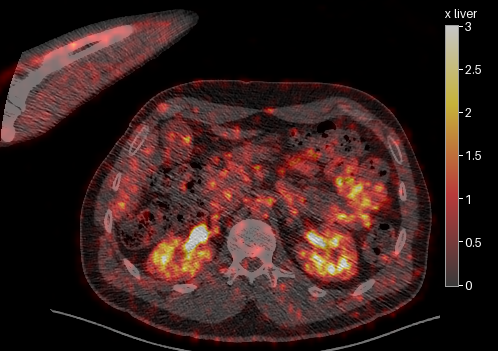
PET/CT with FDG, axial slice; fused image.
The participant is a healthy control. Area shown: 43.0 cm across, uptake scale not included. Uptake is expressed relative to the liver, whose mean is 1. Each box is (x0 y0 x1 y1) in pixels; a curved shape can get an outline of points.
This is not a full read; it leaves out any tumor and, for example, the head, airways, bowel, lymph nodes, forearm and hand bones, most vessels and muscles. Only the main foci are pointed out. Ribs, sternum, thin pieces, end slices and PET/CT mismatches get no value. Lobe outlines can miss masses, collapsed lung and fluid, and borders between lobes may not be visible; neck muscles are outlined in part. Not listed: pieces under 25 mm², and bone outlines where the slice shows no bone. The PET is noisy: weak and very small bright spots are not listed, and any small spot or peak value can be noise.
Abdomen.
Anatomy and uptake:
- Gallbladder: (161 120 192 162); mean uptake 0.7 times the liver's
- Left kidney: (295 223 357 280); mean uptake 1.6 times the liver's
- Right kidney: (147 237 214 280); mean uptake 1.6 times the liver's
- Liver: (113 134 157 219) and (212 125 261 139); mean uptake on this slice 0.8 times the whole liver's mean
- Pancreas: (204 163 248 196); mean uptake 0.7 times the liver's
- Stomach: (230 143 275 162); mean uptake 0.6 times the liver's; in or next to it: peak uptake 2.0 times the liver's mean
- Aorta: (250 198 271 216); mean uptake 0.7 times the liver's
- Inferior vena cava: (216 192 240 208); mean uptake 0.8 times the liver's
- Left deep back muscles: (255 279 328 321); mean uptake 0.2 times the liver's
- Right deep back muscles: (169 279 247 318); mean uptake 0.1 times the liver's
- Left psoas: (277 246 285 260)
- Right psoas: (220 247 227 258)
- Right humerus: (2 100 20 141); mean uptake 0.3 times the liver's
- Vertebra: (224 219 293 286); mean uptake 0.3 times the liver's
- Right ribs: (129 130 145 154) and (114 173 120 189) and (104 210 111 231) and (124 259 139 277) and (174 284 194 291)
- Left ribs: (388 138 400 161) and (400 182 405 200) and (395 229 405 252) and (354 279 374 294) and (309 287 325 295)
Increased uptake in or close to the left kidney lies at (307 231 326 247), (312 254 324 270) and (325 257 350 274); brightest of these: peak above 3 times the liver's mean, the top of the scale. On PET there is increased uptake at (154 252 157 261), (160 247 172 266) and (184 224 209 259), in or next to the right kidney (brightest of these: peak above 3 times the liver's mean, the top of the scale).